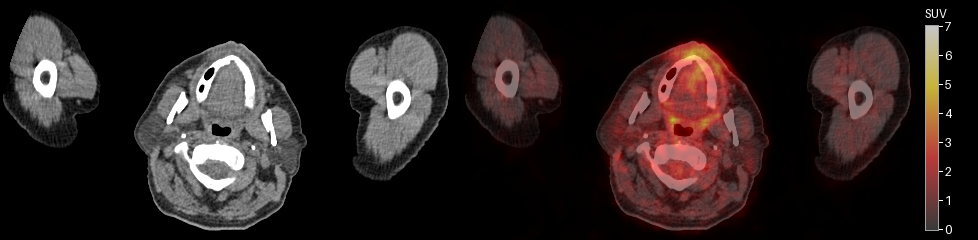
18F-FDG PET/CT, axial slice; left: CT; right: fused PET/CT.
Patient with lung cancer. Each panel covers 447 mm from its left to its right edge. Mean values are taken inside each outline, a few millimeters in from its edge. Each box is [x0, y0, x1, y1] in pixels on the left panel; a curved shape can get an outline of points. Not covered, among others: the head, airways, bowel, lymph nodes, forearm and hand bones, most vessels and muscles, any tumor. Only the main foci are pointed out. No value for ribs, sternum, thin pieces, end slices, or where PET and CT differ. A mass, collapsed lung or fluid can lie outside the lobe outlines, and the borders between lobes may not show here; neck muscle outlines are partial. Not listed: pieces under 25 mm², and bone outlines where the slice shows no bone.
Level of the upper cervical spine.
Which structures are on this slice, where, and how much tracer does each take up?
The left humerus is at [386, 80, 410, 119], mean SUV 0.6. Right humerus [33, 59, 56, 97]: mean SUV 0.6. Cervical vertebrae (parts of two levels), outline 180,143 187,145 189,160 197,146 207,146 207,156 203,154 202,162 194,162 194,167 212,180 231,178 230,182 219,190 206,187 195,176 183,152 175,151 and [206, 145, 239, 164] and [235, 154, 243, 168], mean SUV 1.7.
There is a focus of increased uptake at the level of the upper neck, near the midline, in front of the spine (SUV up to 5.3 here), at [206, 113, 217, 129]. A focus of increased uptake lies at the level of the upper neck, over 4 cm in front of the spine, at [219, 45, 264, 91]; SUV up to 4.7 here. There is a focus of increased uptake at the level of the upper neck, left of the midline, in front of the spine (SUV up to 4.2 here), at [236, 113, 257, 129].